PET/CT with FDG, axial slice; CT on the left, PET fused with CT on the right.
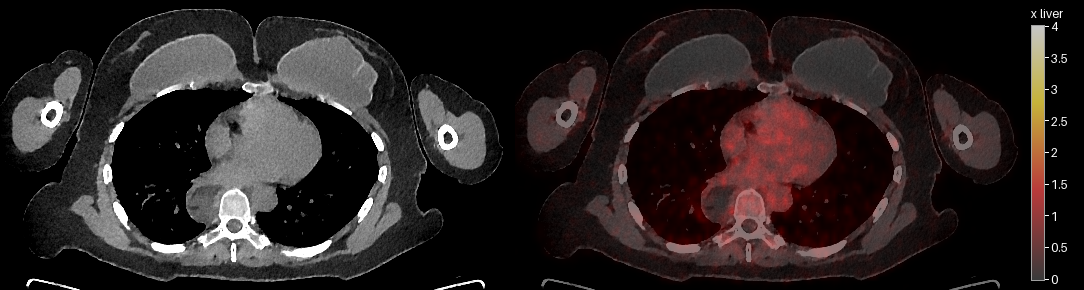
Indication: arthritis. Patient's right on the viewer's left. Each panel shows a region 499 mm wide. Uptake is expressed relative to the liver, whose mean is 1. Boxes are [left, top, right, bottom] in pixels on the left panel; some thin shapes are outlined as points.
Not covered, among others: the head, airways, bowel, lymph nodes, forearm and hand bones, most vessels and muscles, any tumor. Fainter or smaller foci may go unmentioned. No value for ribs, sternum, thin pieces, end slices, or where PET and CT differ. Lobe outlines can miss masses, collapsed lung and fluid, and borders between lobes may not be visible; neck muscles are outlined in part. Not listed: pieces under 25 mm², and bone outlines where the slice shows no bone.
Chest.
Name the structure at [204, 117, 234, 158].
Right atrium, about 0.8 x liver.
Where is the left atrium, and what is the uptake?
At [221, 152, 285, 181]; about 0.8 x liver.
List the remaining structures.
Heart muscle: outline 297,119 308,120 317,126 322,134 323,153 319,164 307,176 291,181 286,178 286,172 302,168 314,153 311,132 305,128 295,128 282,136 269,136 266,132; about 0.7 x liver
Left humerus: [439, 125, 458, 149]; about 0.1 x liver
Upper lobe of the left lung: [284, 98, 378, 181]; about 0.1 x liver
Right ribs: [158, 85, 179, 96] and [109, 122, 123, 141] and [103, 163, 111, 182] and [114, 202, 128, 227] and [197, 234, 205, 241] and [149, 242, 189, 252]
Lower lobe of the left lung: [256, 174, 375, 247]
Lower lobe of the right lung: [112, 162, 209, 244]
Aorta: [252, 187, 277, 212] and [236, 139, 251, 150]; about 0.9 x liver
Right humerus: [40, 101, 62, 127]; about 0.2 x liver
Right paraspinal muscles: [191, 242, 228, 261]; about 0.4 x liver
Left paraspinal muscles: [238, 242, 277, 264]; about 0.3 x liver
Left ventricle: [260, 129, 314, 171]; about 0.7 x liver
Right ventricle: [241, 99, 299, 131]; about 0.8 x liver
Left ribs: [332, 103, 350, 113] and [371, 131, 382, 150] and [378, 165, 387, 181] and [360, 197, 373, 219] and [251, 218, 255, 227] and [259, 234, 273, 245] and [275, 240, 333, 256]
Sternum: [243, 82, 271, 92]
Vertebrae (parts of two levels): [201, 190, 264, 249] and [230, 245, 235, 261]; about 0.7 x liver
Upper lobe of the right lung: [186, 88, 248, 107]
Middle lobe of the right lung: [112, 90, 223, 170]